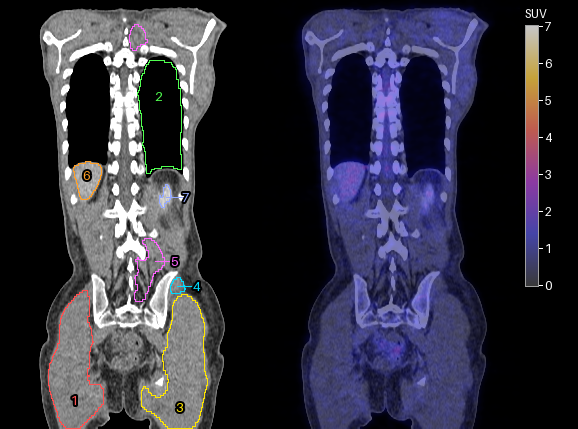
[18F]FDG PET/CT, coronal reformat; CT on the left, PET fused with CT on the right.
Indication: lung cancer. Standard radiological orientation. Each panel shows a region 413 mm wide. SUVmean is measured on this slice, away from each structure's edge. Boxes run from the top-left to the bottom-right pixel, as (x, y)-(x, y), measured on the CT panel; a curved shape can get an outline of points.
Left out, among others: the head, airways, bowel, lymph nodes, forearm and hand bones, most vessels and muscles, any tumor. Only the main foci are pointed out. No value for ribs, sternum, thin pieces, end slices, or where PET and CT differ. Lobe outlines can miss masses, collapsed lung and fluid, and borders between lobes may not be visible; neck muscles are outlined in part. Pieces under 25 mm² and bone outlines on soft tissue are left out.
The plane lies in the back part of the trunk.
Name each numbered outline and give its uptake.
1: right gluteus maximus, SUVmean 0.7
2: left lower lobe, SUVmean 0.3
3: left gluteus maximus, SUVmean 0.7
4: left gluteus medius, SUVmean 0.6
5: left deep back muscles, SUVmean 0.7
6: liver, SUVmean 1.8
7: left kidney
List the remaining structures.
Right lower lobe: (66, 54)-(108, 164); SUVmean 0.3
Left upper lobe: (153, 58)-(168, 61)
Right deep back muscles: (87, 230)-(127, 304) and (104, 24)-(122, 50); SUVmean 0.7
Right gluteus medius: (87, 283)-(90, 289)
Left ilium: (149, 272)-(176, 327); SUVmean 1.3
Left ischium: (155, 377)-(162, 385)
Right ilium: (91, 274)-(107, 319); SUVmean 1.1
Sacrum: (98, 294)-(140, 327) and (144, 309)-(158, 327); SUVmean 1.1
Left scapula: outline (212, 19) (214, 25) (211, 31) (195, 52) (191, 93) (189, 81) (194, 59) (193, 54) (184, 46) (177, 44) (173, 39) (175, 37) (179, 43) (194, 47) (200, 42) (207, 22); SUVmean 1.0
Right scapula: outline (45, 32) (55, 37) (57, 41) (62, 41) (78, 32) (78, 35) (62, 43) (59, 51) (60, 59) (57, 72) (59, 51) (54, 44) (48, 44) (44, 40) (43, 36); SUVmean 0.8
Vertebrae (parts of 15 levels): (124, 28)-(126, 33) and (123, 37)-(127, 46) and (106, 43)-(111, 51) and (140, 45)-(147, 53) and (114, 49)-(133, 59) and (113, 58)-(121, 66) and (126, 58)-(136, 66) and (128, 75)-(133, 91) and (114, 77)-(119, 91) and (114, 94)-(133, 106) and (113, 109)-(121, 123) and (126, 109)-(134, 121) and (128, 124)-(134, 136) and (113, 126)-(120, 138) and (112, 141)-(119, 154) and (129, 141)-(136, 154) and (112, 161)-(117, 173) and (131, 161)-(136, 173) and (132, 182)-(138, 194) and (112, 184)-(117, 194) and outline (116, 200) (126, 214) (122, 233) (120, 233) (120, 217) (106, 216) (104, 214) (106, 210) (113, 209) and (128, 200)-(145, 231) and (137, 221)-(145, 235) and (115, 223)-(119, 237) and (151, 229)-(156, 237) and (120, 232)-(141, 256) and (116, 247)-(119, 256) and (141, 247)-(145, 259) and (127, 259)-(133, 271) and (129, 277)-(131, 289); SUVmean 1.3
Right ribs: outline (97, 43) (103, 45) (102, 50) (84, 53) (70, 61) (73, 52) (87, 49) and (104, 56)-(111, 65) and (63, 69)-(72, 78) and (110, 71)-(114, 83) and (61, 86)-(68, 95) and (110, 88)-(113, 96) and (60, 103)-(65, 111) and (110, 118)-(112, 128) and (62, 120)-(67, 130) and (63, 141)-(67, 153) and (108, 142)-(111, 151) and (108, 165)-(111, 171) and (65, 167)-(70, 179) and (71, 195)-(75, 203)
Left ribs: (150, 47)-(175, 57) and (137, 58)-(145, 66) and (177, 66)-(184, 74) and (133, 71)-(139, 83) and (179, 82)-(186, 93) and (133, 88)-(136, 96) and (182, 99)-(187, 110) and (134, 103)-(137, 113) and (184, 116)-(187, 128) and (135, 120)-(138, 130) and (182, 139)-(186, 149) and (137, 142)-(141, 151) and (137, 165)-(143, 173) and (184, 167)-(187, 179) and (179, 193)-(183, 199)